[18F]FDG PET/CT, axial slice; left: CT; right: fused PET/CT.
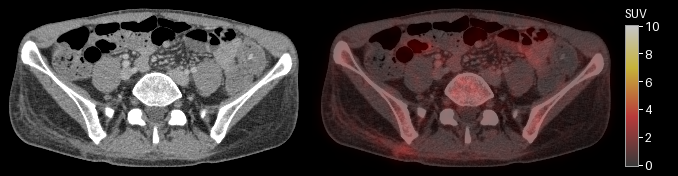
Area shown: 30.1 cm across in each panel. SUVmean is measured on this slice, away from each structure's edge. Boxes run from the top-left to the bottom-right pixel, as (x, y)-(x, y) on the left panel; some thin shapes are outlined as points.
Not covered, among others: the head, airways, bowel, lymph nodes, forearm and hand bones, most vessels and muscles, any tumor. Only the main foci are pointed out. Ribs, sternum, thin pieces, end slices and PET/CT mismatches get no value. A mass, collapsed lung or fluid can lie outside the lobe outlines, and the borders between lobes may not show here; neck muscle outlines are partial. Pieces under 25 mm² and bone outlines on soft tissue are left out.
The slice passes through the pelvis.
Right iliac artery: (123, 60)-(130, 66). The left iliac vein is at (167, 69)-(188, 85). The right iliac vein is at (123, 67)-(133, 79). Left deep back muscles (161, 129)-(210, 156): SUVmean 0.6. Right deep back muscles (106, 121)-(150, 156): SUVmean 0.6. The left gluteus medius is at outline (269, 84) (271, 84) (271, 88) (265, 97) (240, 119) (234, 120) (241, 107). Right gluteus medius outline (35, 72) (48, 77) (73, 101) (82, 115) (83, 125) (70, 116) (41, 85): SUVmean 0.6. The left psoas is at (192, 61)-(220, 93), SUVmean 0.7. Left iliacus at (223, 97)-(234, 103). Right psoas (92, 57)-(122, 91): SUVmean 0.7. Right iliacus: (66, 81)-(90, 99). The left ilium is at outline (284, 54) (290, 55) (290, 70) (275, 77) (246, 100) (217, 142) (211, 132) (221, 107) (237, 100) (259, 83), SUVmean 1.6. Right ilium outline (27, 41) (33, 41) (50, 71) (93, 104) (105, 134) (97, 143) (89, 136) (86, 121) (74, 100) (48, 74) (23, 62) (21, 54): SUVmean 1.5. The sacrum is at (106, 109)-(113, 116). The vertebra is at (132, 72)-(180, 105) and (132, 114)-(145, 125) and (169, 115)-(182, 123) and (152, 127)-(159, 142), SUVmean 1.8.